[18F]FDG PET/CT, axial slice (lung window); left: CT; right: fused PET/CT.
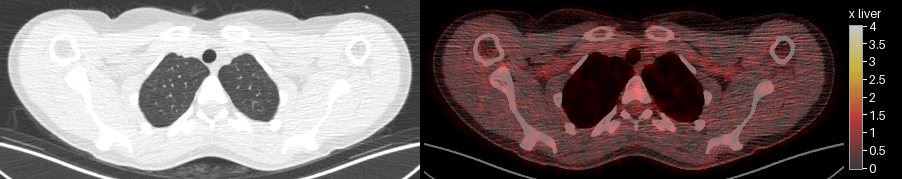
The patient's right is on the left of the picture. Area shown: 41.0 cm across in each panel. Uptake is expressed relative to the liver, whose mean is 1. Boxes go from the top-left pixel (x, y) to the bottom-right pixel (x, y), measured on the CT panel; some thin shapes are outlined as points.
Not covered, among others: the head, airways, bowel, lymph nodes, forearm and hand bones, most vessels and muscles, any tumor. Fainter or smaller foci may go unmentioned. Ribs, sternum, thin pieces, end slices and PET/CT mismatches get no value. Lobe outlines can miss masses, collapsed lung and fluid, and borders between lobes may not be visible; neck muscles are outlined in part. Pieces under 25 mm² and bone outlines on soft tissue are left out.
The slice passes through the chest.
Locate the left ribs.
At (256, 55) to (270, 73) and (281, 91) to (287, 103) and (236, 114) to (251, 131) and (271, 120) to (280, 130).
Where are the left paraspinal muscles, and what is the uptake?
At (216, 123) to (240, 144); about 0.5 x liver.
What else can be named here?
Right scapula: outline (78, 66) (85, 71) (94, 111) (111, 131) (129, 139) (131, 151) (116, 142) (106, 149) (97, 146) (98, 128) (86, 110) (81, 94) (66, 82) (68, 72); about 0.6 x liver
Vertebrae (parts of two levels): (198, 77) to (226, 103) and (218, 109) to (227, 117) and (198, 111) to (204, 117) and (184, 120) to (195, 131) and (228, 120) to (240, 130); about 1.1 x liver
Right ribs: (147, 55) to (163, 71) and (130, 92) to (137, 105) and (167, 108) to (193, 136) and (141, 123) to (150, 134)
Left humerus: (345, 36) to (370, 64); about 0.4 x liver
Upper lobe of the right lung: (140, 53) to (207, 125); about 0.2 x liver
Right humerus: (49, 33) to (80, 67); about 0.5 x liver
Right paraspinal muscles: (184, 123) to (209, 142); about 0.5 x liver
Left scapula: outline (339, 79) (348, 83) (349, 90) (333, 102) (328, 116) (318, 128) (315, 134) (317, 147) (309, 149) (295, 144) (283, 151) (286, 139) (303, 135) (324, 115) (330, 89); about 0.6 x liver
Left clavicle: (223, 26) to (249, 40); about 0.6 x liver
Upper lobe of the left lung: (220, 54) to (276, 119); about 0.2 x liver
Right clavicle: (159, 26) to (189, 41); about 0.6 x liver